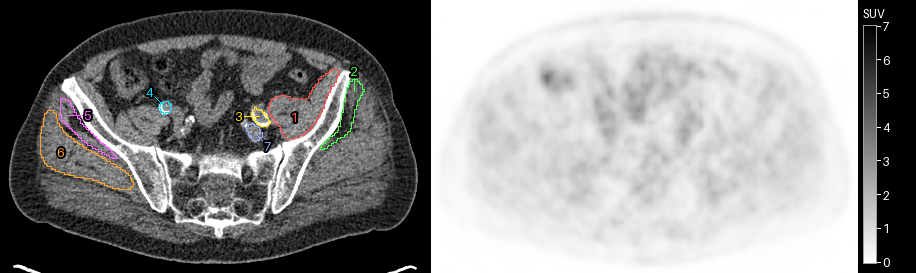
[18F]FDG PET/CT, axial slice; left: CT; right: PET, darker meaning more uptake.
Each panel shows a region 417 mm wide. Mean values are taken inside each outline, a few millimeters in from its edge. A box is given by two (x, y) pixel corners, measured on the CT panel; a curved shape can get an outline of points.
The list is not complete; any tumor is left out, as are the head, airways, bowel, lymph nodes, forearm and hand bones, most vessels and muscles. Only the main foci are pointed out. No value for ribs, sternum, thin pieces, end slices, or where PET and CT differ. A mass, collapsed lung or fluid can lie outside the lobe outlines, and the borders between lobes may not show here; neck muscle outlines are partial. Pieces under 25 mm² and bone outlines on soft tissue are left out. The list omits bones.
The slice passes through the pelvis.
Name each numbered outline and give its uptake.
1: left iliopsoas, SUVmean about 0.8
2: left gluteus minimus, SUVmean about 0.9
3: left iliac artery
4: right iliac artery
5: right gluteus minimus, SUVmean about 1.0
6: right gluteus medius, SUVmean about 1.1
7: left iliac vein
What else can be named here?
Right iliac vein: (171, 107)-(183, 123)
Left deep back muscles: (238, 227)-(247, 232)
Right deep back muscles: (183, 223)-(210, 234)
Left gluteus maximus: (272, 175)-(385, 232); SUVmean about 0.8
Right gluteus maximus: outline (43, 173) (113, 193) (154, 210) (170, 224) (173, 237) (158, 237) (122, 223) (54, 205) (44, 194) (41, 185); SUVmean about 0.8
Left gluteus medius: (303, 93)-(387, 188); SUVmean about 1.2
Right iliopsoas: (89, 90)-(162, 143); SUVmean about 0.9